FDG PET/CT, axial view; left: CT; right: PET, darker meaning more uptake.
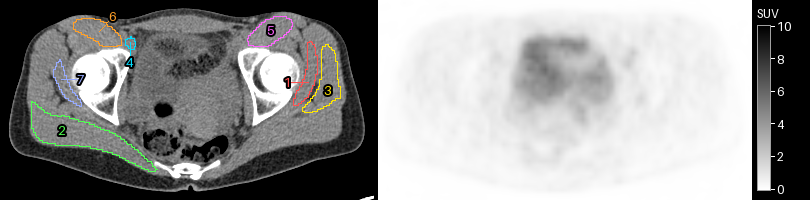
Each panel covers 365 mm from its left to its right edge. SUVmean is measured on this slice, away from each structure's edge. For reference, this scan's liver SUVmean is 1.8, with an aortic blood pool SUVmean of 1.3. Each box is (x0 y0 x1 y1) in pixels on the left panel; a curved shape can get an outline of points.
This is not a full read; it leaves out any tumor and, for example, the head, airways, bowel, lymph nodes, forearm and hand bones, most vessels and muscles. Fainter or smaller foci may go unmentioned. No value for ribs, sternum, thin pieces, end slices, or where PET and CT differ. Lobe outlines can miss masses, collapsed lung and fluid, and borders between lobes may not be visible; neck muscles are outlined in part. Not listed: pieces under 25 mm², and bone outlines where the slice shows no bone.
The slice passes through the pelvis.
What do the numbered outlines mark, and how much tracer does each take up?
1: left gluteus minimus, SUVmean 0.6
2: right gluteus maximus, SUVmean 0.5
3: left gluteus medius, SUVmean 0.5
4: right external iliac or femoral vein
5: left iliopsoas, SUVmean 0.7
6: right iliopsoas, SUVmean 0.6
7: right gluteus minimus, SUVmean 0.7
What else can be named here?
Urinary bladder: (138 42 175 78) and (209 65 230 91) and (182 38 207 57); peak SUV 5.8 in this picture
Left external iliac or femoral artery: (241 29 251 37)
Right external iliac or femoral artery: (119 32 126 38)
Left external iliac or femoral vein: (232 35 243 51)
Left gluteus maximus: outline 336,99 340,99 340,123 331,137 278,146 237,168 225,165 233,150 267,127 317,112; SUVmean 0.4
Right gluteus medius: (27 47 63 115); SUVmean 0.7
Left hip bone around the acetabulum: (238 49 292 125); SUVmean 1.0
Right hip bone around the acetabulum: (81 49 131 125); SUVmean 0.9
Sacrum: (155 161 218 178); SUVmean 0.6
Left femur: (260 51 299 93); SUVmean 0.5
Right femur: (71 53 109 93); SUVmean 0.5
On PET there is increased uptake at (146 40 206 95) and (210 76 222 81), in or next to the urinary bladder (brightest of these: peak SUV 5.9 in this picture).